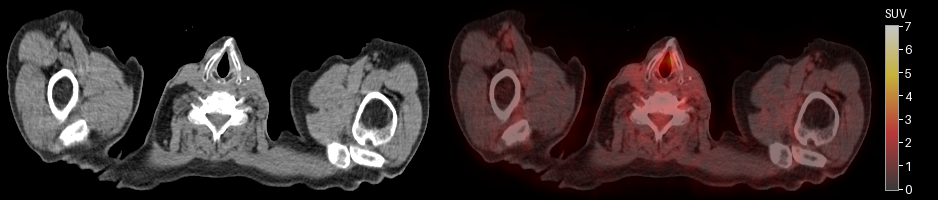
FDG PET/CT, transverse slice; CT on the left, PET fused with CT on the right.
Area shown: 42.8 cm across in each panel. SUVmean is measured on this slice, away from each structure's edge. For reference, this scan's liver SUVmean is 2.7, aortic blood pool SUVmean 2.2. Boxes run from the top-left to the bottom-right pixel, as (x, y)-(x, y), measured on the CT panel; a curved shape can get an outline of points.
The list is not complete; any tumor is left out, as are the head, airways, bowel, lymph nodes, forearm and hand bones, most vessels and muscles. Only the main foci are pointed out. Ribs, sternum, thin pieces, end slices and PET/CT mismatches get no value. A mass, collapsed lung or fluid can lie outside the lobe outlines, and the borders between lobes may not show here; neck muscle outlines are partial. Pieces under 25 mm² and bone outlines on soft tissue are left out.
Level of the middle cervical spine.
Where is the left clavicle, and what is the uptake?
At (328, 144)-(349, 166); SUVmean 0.5.
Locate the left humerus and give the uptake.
At (353, 91)-(396, 146); SUVmean 0.5.
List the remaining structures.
Left deep back muscles (part): (225, 128)-(248, 152); SUVmean 1.1
Right humerus: (48, 68)-(77, 120); SUVmean 0.6
Cervical vertebra: (188, 93)-(250, 140); SUVmean 1.4
Right deep back muscles (part): (185, 131)-(205, 150); SUVmean 1.1
Left scapula: (349, 142)-(383, 165); SUVmean 0.6
Right scapula: (60, 119)-(86, 144); SUVmean 0.7